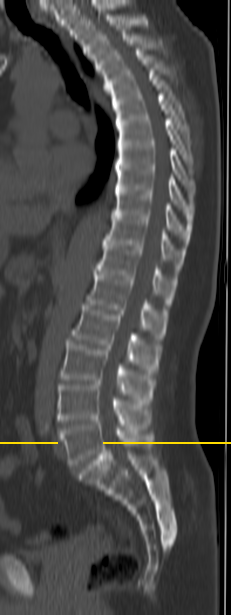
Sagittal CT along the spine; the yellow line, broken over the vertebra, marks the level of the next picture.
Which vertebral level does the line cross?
Level: L5.
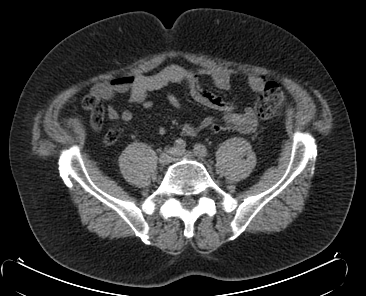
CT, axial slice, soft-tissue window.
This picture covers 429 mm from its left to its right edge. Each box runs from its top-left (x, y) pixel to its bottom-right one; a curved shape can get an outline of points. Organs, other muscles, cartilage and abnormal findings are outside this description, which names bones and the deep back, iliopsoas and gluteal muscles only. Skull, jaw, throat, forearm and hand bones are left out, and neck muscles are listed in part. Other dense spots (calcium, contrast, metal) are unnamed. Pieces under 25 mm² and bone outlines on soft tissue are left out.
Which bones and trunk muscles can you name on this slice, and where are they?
Labeled structures:
- L5 vertebra: (148, 161) to (226, 201) and outline (201, 202) (207, 206) (210, 213) (203, 212) (195, 219) (191, 236) (184, 234) (185, 223) (178, 215) (166, 216) (174, 204) (191, 213)
- Left ilium: outline (298, 133) (307, 134) (313, 139) (316, 150) (314, 160) (309, 160) (284, 188) (258, 210) (244, 229) (231, 239) (231, 223) (237, 209) (245, 199) (265, 192) (283, 177) (290, 164) (294, 138)
- Right ilium: outline (74, 146) (78, 149) (89, 179) (98, 189) (113, 198) (132, 203) (139, 210) (148, 228) (148, 243) (115, 210) (85, 190) (77, 181) (73, 180) (70, 187) (65, 183) (60, 175) (59, 159) (62, 152)
- Sacrum: (223, 196) to (236, 211) and (142, 201) to (153, 213) and (203, 200) to (214, 211) and (161, 202) to (172, 214)
- Left deep back muscles: (196, 218) to (228, 248)
- Right deep back muscles: (151, 218) to (183, 250)
- Left gluteus medius: (250, 175) to (309, 231)
- Right gluteus medius: (71, 190) to (129, 236)
- Left psoas: (215, 139) to (253, 181)
- Left iliacus: outline (287, 141) (291, 143) (291, 154) (283, 175) (267, 188) (257, 193) (249, 193) (249, 189) (277, 163)
- Right psoas: (120, 144) to (156, 186)
- Right iliacus: outline (86, 161) (118, 186) (125, 196) (117, 197) (99, 187) (91, 178)